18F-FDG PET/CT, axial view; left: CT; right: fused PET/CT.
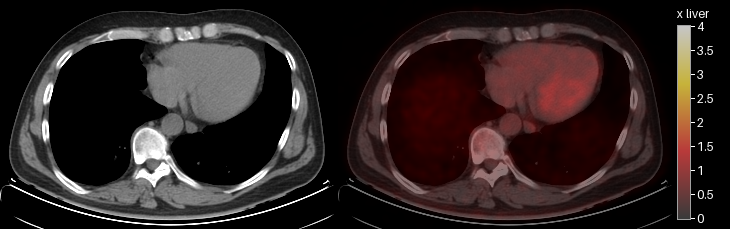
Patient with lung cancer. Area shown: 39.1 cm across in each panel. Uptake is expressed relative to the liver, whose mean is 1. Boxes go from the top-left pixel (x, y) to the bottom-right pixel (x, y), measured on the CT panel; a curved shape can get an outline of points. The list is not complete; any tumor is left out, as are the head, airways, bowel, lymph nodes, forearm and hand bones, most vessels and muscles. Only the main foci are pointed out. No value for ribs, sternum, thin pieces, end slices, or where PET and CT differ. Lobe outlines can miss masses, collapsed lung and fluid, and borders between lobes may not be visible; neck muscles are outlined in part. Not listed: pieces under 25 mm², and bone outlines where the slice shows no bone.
Thoracic level.
Lower lobe of the left lung (172, 102) to (289, 185): about 0.3 x liver. Lower lobe of the right lung, (49, 77) to (166, 185), about 0.4 x liver. Middle lobe of the right lung, (57, 40) to (146, 88), about 0.2 x liver. The upper lobe of the left lung is at (258, 45) to (292, 108), about 0.1 x liver. Heart muscle, outline (239, 47) (250, 49) (260, 60) (261, 75) (257, 88) (248, 104) (237, 114) (221, 121) (209, 120) (197, 109) (193, 101) (193, 88) (215, 62), about 0.6 x liver. Right atrium, (146, 62) to (189, 104), about 0.6 x liver. Left ventricle, (200, 54) to (255, 109), about 0.8 x liver. Right ventricle (167, 43) to (234, 86): about 0.6 x liver. The aorta is at (161, 114) to (183, 135), about 0.6 x liver. IVC: (152, 92) to (175, 106). Left paraspinal muscles (157, 179) to (204, 203): about 0.2 x liver. Right paraspinal muscles (110, 180) to (148, 201): about 0.3 x liver. The sternum is at (178, 30) to (197, 39). The vertebrae (parts of two levels) are at (133, 128) to (165, 163) and (157, 164) to (167, 170) and (136, 169) to (168, 185), about 0.6 x liver. The right ribs are at (93, 33) to (110, 42) and (57, 51) to (70, 68) and (43, 84) to (52, 104) and (43, 121) to (48, 141) and (55, 171) to (88, 193). The left ribs are at (286, 53) to (295, 70) and (292, 89) to (299, 110) and (278, 129) to (288, 149) and outline (168, 157) (170, 157) (175, 166) (185, 176) (194, 181) (199, 187) (179, 178) (168, 164) and (225, 169) to (267, 192).